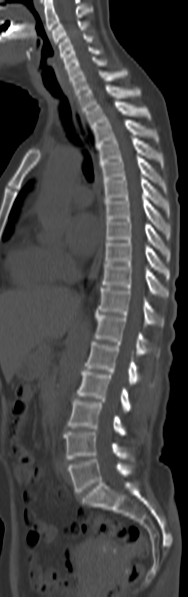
CT, side view through the middle of the spine, bone window.
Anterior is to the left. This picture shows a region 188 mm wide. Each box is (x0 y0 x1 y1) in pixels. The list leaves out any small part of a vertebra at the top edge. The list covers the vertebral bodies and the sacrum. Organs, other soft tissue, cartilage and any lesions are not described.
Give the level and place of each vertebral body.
C2 at (44 0 59 29) (only partly shown). C3: (53 28 64 38). C4 at (59 41 70 51). The C5 vertebra is at (63 54 74 64). The C6 vertebra is at (68 66 79 77). C7: (74 79 87 90). T1: (80 93 93 108). The T2 vertebra is at (88 109 104 124). The T3 vertebra is at (94 126 112 142). T4: (99 144 119 161). The T5 vertebra is at (102 162 122 179). T6 at (103 180 127 197). The T7 vertebra is at (107 201 129 218). T8 at (107 222 130 239). The T9 vertebra is at (105 243 131 262). T10 at (103 266 130 284). T11: (100 288 130 311). T12: (96 315 124 341). L1: (89 345 118 368). L2 at (78 372 109 398). L3: (69 402 99 425). L4: (66 432 95 457). L5 at (69 461 99 488). Sacrum and coccyx at (81 480 171 584).